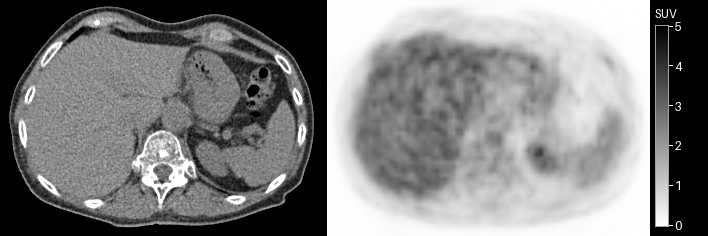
18F-FDG PET/CT, axial view; left: CT; right: PET, darker meaning more uptake.
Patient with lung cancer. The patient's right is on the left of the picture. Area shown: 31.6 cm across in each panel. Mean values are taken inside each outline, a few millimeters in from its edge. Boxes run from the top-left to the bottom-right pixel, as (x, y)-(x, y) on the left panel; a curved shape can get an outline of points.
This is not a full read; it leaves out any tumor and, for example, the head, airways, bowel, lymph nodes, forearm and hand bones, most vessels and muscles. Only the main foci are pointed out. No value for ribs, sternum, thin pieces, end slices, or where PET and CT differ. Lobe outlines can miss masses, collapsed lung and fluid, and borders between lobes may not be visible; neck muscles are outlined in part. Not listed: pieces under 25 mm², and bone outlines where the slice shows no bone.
Abdomen.
Left kidney (196, 141)-(227, 175): mean SUV 2.8. Liver, (28, 33)-(187, 195), mean SUV 2.7. Spleen (222, 101)-(295, 186): mean SUV 1.9. Stomach with its contents (185, 51)-(239, 123): mean SUV 2.0. Aorta, (162, 102)-(187, 130), mean SUV 1.8. IVC: (131, 114)-(142, 123). Left paraspinal muscles (166, 187)-(227, 213): mean SUV 0.9. Right paraspinal muscles, (109, 187)-(155, 213), mean SUV 0.9. Vertebrae (parts of two levels), (137, 130)-(187, 184) and (145, 181)-(181, 206), mean SUV 2.0. The right ribs are at (42, 42)-(61, 64) and (25, 85)-(34, 103) and (19, 119)-(25, 146) and (37, 174)-(58, 193) and (85, 201)-(101, 207). Left ribs at (276, 54)-(290, 72) and (293, 88)-(301, 103) and (299, 124)-(305, 143) and (186, 162)-(194, 176) and (266, 174)-(285, 192) and (228, 196)-(245, 203).